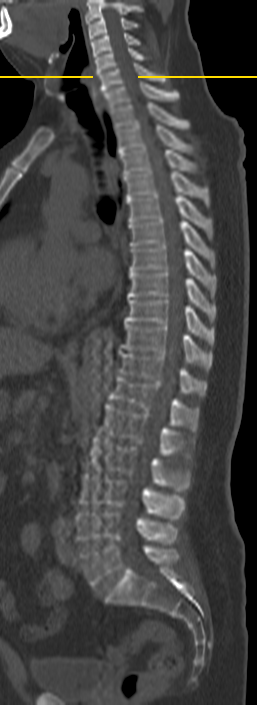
The yellow line on this side view shows where the following axial slice lies.
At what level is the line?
The line crosses the C6 vertebral body.
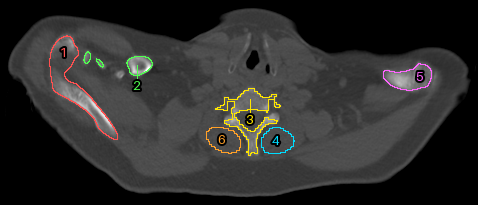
Transverse CT slice, bone window.
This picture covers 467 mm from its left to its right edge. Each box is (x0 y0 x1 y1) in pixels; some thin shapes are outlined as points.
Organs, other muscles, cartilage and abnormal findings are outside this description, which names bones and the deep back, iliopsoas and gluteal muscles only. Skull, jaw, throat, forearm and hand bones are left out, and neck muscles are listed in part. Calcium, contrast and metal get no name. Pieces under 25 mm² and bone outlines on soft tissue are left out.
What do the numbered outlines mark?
1: right scapula
2: right clavicle
3: C6 vertebra
4: left deep back muscles (part)
5: left clavicle
6: right deep back muscles (part)
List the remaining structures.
Part of C7: (268 113 279 119)
Left scapula: (430 73 437 86)